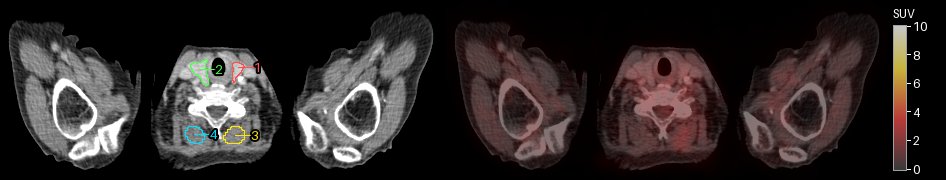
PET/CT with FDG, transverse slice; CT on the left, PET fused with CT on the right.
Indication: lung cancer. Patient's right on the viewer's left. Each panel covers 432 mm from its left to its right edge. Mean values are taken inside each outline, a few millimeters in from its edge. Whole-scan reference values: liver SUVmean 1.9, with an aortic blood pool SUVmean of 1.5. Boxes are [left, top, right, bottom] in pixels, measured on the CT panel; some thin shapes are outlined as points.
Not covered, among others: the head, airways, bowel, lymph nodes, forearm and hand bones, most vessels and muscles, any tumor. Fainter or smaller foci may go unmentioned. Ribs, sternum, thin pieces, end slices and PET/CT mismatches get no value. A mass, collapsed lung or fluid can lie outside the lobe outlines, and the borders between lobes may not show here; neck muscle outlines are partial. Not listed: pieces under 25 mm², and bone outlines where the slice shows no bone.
Middle of the neck.
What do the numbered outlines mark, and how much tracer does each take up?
1: left thyroid lobe
2: right thyroid lobe
3: left deep back muscles (part), SUVmean 1.7
4: right deep back muscles (part), SUVmean 0.8
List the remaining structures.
Left clavicle: [296, 111, 326, 146]; SUVmean 0.6
Right clavicle: [98, 117, 126, 151]; SUVmean 0.5
Left humerus: [334, 83, 379, 140]; SUVmean 0.4
Right humerus: [53, 79, 97, 139]; SUVmean 0.5
Left scapula: [334, 147, 359, 162]; SUVmean 0.6
Right scapula: [70, 133, 100, 159]; SUVmean 0.7
Cervical vertebra: [188, 89, 248, 139]; SUVmean 1.3